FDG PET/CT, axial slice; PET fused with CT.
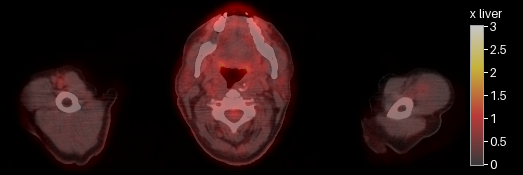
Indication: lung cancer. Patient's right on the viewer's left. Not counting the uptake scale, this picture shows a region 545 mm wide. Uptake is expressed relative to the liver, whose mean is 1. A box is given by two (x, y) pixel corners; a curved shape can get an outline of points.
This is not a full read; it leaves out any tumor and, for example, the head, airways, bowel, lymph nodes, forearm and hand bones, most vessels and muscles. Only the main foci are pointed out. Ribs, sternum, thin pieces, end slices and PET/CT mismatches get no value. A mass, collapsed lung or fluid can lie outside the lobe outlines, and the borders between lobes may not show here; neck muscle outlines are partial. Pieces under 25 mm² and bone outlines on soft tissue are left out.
Level of the upper cervical spine.
Left humerus, (388, 97)-(413, 118), mean uptake 0.3 times the liver's. Right humerus (56, 92)-(79, 112): mean uptake 0.3 times the liver's. The cervical vertebrae (parts of two levels) are at (227, 90)-(238, 96) and (208, 98)-(254, 132).